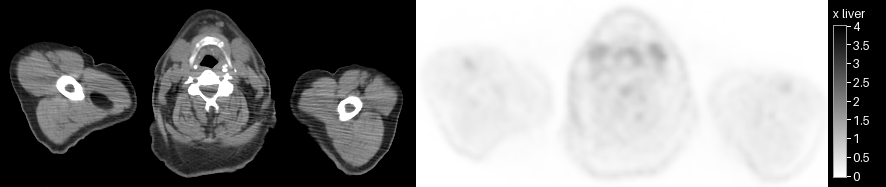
18F-FDG PET/CT, axial slice; left: CT; right: PET, darker meaning more uptake.
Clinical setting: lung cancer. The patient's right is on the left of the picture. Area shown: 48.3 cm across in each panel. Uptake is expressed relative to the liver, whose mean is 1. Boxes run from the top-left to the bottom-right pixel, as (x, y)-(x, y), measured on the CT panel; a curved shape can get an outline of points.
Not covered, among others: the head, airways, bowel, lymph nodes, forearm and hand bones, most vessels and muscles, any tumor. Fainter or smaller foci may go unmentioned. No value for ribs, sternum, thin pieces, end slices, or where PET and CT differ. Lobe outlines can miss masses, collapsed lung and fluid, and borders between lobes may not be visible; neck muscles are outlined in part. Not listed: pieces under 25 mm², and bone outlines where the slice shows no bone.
The slice passes through the middle of the neck.
| Structure | Location | Uptake |
|---|---|---|
| left humerus | (339, 96)-(362, 119) | about 0.3 x liver |
| right humerus | (56, 75)-(83, 99) | about 0.3 x liver |
| cervical vertebra | outline (207, 70) (220, 82) (224, 75) (230, 77) (227, 81) (232, 89) (227, 95) (219, 94) (215, 98) (217, 109) (210, 105) (207, 110) (203, 97) (190, 93) (185, 83) (191, 77) (193, 78) (189, 83) (197, 84) (197, 78) | - |